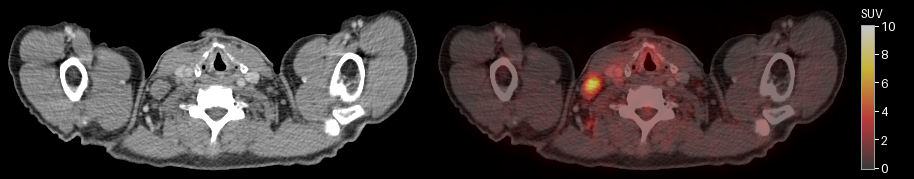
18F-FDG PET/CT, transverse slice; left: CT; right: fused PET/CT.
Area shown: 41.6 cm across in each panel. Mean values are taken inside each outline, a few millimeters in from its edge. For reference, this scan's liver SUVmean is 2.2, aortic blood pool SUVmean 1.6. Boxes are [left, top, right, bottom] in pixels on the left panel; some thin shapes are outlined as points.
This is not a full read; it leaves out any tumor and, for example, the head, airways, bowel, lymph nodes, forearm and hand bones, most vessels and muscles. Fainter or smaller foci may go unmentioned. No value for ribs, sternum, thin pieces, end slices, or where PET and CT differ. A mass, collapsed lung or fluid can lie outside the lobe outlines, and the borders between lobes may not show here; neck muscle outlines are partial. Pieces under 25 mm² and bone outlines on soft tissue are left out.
Lower neck.
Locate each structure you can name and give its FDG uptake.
The left deep back muscles (part) are at [223, 123, 250, 147], SUVmean 1.1. Right deep back muscles (part) [181, 122, 206, 147]: SUVmean 1.0. Left clavicle at [326, 120, 338, 134]. The left humerus is at [330, 52, 364, 102], SUVmean 0.5. Right humerus, [60, 57, 86, 100], SUVmean 0.7. The left scapula is at [333, 105, 362, 123], SUVmean 0.6. Cervical vertebra outline 199,90 231,90 233,105 243,102 249,106 241,110 241,118 228,119 212,139 212,128 205,120 190,115 181,107 197,107: SUVmean 1.2.
There is a focus of increased uptake in the lower neck, far right of the midline (peak SUV 8.5 in this picture), at [154, 74, 171, 95].